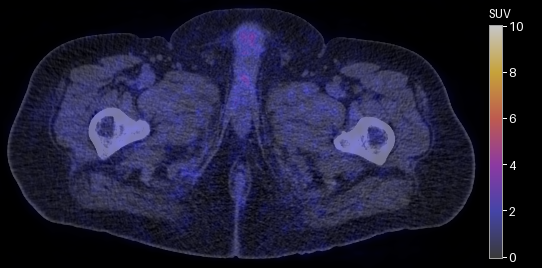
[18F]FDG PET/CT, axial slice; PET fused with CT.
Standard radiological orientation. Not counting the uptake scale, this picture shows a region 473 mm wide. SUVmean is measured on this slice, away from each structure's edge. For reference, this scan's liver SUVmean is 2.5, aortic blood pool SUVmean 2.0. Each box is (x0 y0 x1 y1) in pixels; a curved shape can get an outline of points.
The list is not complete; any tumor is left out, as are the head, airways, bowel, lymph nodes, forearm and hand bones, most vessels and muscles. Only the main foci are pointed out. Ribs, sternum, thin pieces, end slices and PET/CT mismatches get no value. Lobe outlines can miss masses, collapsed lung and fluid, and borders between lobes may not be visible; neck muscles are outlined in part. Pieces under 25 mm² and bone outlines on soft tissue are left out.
Upper thighs.
The left gluteus maximus is at (306 179 408 225), SUVmean 0.7. Right gluteus maximus (75 174 179 218): SUVmean 0.7. Left femur, (335 116 394 164), SUVmean 1.2. Right femur (89 107 148 158): SUVmean 1.3.